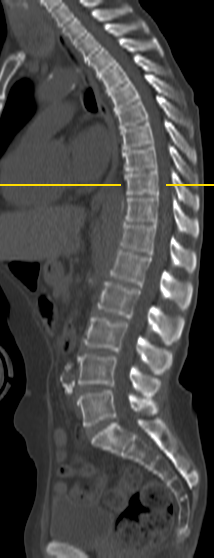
Sagittal CT along the spine; the yellow line, broken over the vertebra, marks the level of the next picture.
The line crosses the T10 vertebral body.
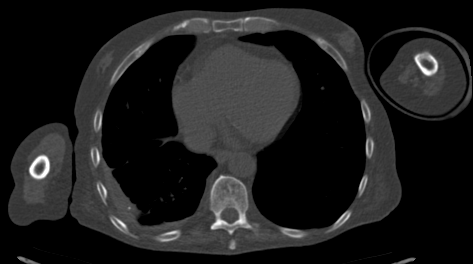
Axial CT, bone window.
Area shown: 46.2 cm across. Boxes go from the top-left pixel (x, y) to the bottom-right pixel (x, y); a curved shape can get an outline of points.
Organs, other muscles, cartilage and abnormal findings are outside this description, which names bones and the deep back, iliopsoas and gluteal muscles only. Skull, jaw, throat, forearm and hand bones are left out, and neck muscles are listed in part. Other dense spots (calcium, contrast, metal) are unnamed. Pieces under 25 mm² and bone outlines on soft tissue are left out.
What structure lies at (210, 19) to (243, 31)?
Sternum.
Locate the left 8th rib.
At (359, 174) to (366, 195).
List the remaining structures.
Left 6th rib: (361, 99) to (369, 121)
Right 9th rib: (110, 216) to (135, 236)
Right 6th rib: (95, 110) to (101, 130)
Left 9th rib: (327, 210) to (351, 232)
Left humerus: (414, 52) to (438, 76)
Left 7th rib: (366, 137) to (372, 158)
Part of T9: (230, 240) to (234, 249)
Right 8th rib: (96, 182) to (106, 204)
Right 7th rib: (92, 146) to (98, 165)
T10 vertebra: (210, 176) to (257, 235)
Left deep back muscles: (238, 231) to (275, 244)
Right 10th rib: (155, 231) to (178, 241)
Left 5th rib: outline (310, 36) (320, 37) (329, 43) (340, 54) (345, 62) (346, 69)
Right humerus: (29, 154) to (49, 180)
Right deep back muscles: (184, 230) to (226, 246)
Right 5th rib: outline (150, 39) (152, 42) (144, 52) (112, 82) (113, 74) (125, 57)
Left 10th rib: (281, 228) to (306, 238)